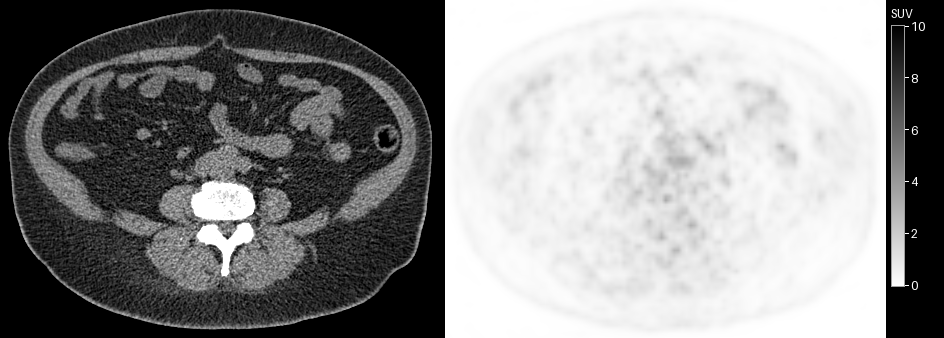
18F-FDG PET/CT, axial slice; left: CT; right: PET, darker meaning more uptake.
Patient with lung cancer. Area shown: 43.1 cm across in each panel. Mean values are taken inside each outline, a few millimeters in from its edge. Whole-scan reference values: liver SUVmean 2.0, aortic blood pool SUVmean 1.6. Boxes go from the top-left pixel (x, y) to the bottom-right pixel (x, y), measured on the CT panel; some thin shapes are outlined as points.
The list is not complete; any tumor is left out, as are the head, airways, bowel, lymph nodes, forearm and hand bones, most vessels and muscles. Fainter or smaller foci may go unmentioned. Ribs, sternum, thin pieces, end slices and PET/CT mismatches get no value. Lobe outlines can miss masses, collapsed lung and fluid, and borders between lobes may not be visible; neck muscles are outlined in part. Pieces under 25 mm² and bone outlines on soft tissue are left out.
Abdomen.
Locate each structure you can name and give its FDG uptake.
| Structure | Location | Uptake |
|---|---|---|
| left common iliac artery | (234, 157) to (250, 171) | - |
| right common iliac artery | (219, 145) to (237, 159) | - |
| right common iliac vein | (195, 157) to (213, 174) | - |
| left deep back muscles | (233, 232) to (300, 288) | SUVmean 0.8 |
| right deep back muscles | (150, 232) to (219, 287) | SUVmean 0.9 |
| left psoas | (263, 188) to (288, 219) | SUVmean 1.0 |
| right psoas | (161, 184) to (191, 219) | SUVmean 1.1 |
| vertebrae (parts of two levels) | (201, 183) to (254, 219) and (238, 223) to (252, 239) and (197, 224) to (216, 240) and outline (212, 231) (219, 232) (226, 240) (237, 231) (242, 231) (249, 238) (232, 249) (226, 274) (221, 273) (221, 249) (204, 242) | SUVmean 1.4 |